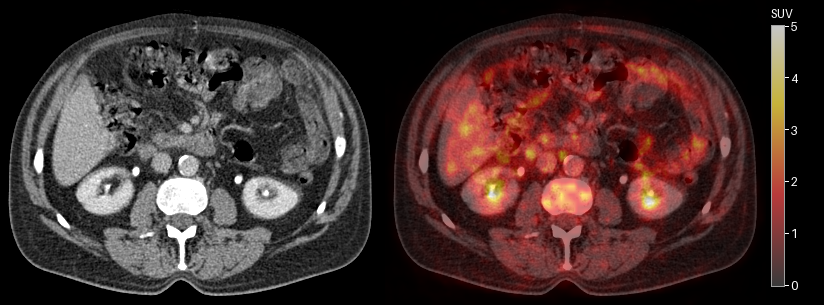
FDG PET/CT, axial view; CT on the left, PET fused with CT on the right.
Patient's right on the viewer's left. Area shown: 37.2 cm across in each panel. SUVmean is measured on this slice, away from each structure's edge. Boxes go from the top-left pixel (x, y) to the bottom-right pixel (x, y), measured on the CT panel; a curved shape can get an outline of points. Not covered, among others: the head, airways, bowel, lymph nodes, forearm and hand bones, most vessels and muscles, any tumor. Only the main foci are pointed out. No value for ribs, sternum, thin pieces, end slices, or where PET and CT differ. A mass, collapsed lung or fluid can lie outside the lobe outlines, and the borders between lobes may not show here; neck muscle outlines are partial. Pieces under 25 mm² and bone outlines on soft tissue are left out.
The slice passes through the abdomen.
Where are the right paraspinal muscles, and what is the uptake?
At (111, 240) to (176, 276); mean SUV 0.9.
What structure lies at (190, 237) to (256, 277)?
Left paraspinal muscles, mean SUV 0.8.
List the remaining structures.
Left kidney: (242, 177) to (298, 217)
Right ribs: (34, 149) to (43, 171) and (57, 214) to (69, 226)
Vertebra: (155, 179) to (207, 214) and outline (168, 226) (180, 232) (194, 228) (193, 236) (188, 237) (182, 246) (184, 248) (182, 254) (184, 268) (178, 268) (180, 246) (176, 237) (169, 236); mean SUV 2.2
Liver: (53, 75) to (112, 185); mean SUV 1.8
Left ribs: (336, 137) to (344, 156) and (318, 201) to (324, 211)
Right psoas muscle: (130, 184) to (155, 226); mean SUV 0.9
IVC: (151, 152) to (170, 171); mean SUV 1.9
Right kidney: (76, 167) to (132, 214)
Left psoas muscle: (211, 189) to (235, 225); mean SUV 0.9
Aorta: (177, 155) to (198, 174); mean SUV 1.6
Pancreas: (157, 133) to (181, 145)
On PET there is increased uptake at (259, 196) to (269, 206), in or next to the left kidney (peak above the display maximum of SUV 5). On PET there is increased uptake at (103, 189) to (113, 198), in or next to the right kidney (peak above the display maximum of SUV 5).